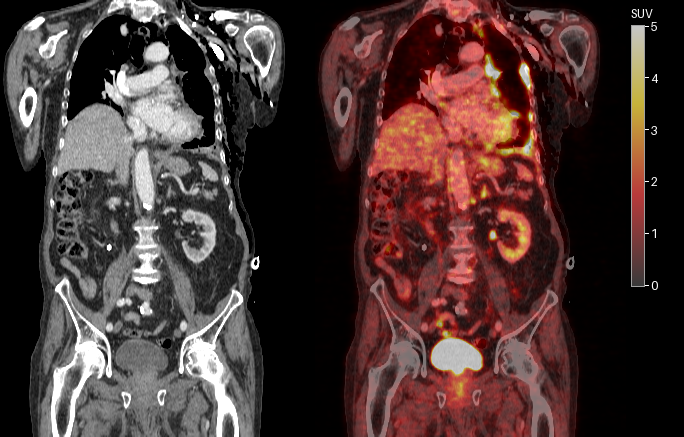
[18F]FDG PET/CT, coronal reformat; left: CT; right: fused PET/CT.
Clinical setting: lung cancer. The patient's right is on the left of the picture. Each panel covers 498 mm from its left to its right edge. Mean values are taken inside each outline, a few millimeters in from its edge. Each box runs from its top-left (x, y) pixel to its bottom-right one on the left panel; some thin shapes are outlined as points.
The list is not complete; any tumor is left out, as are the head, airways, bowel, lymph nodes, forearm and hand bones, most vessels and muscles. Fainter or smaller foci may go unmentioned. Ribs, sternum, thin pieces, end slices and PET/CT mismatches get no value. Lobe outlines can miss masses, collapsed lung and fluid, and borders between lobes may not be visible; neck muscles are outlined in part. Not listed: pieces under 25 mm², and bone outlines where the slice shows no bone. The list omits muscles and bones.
The plane lies in the middle of the trunk.
[{"structure": "left adrenal", "location": "(166, 186) to (174, 198)"}, {"structure": "right adrenal", "location": "(111, 180) to (118, 185)"}, {"structure": "left kidney", "location": "(181, 210) to (215, 262)", "uptake": "mean SUV 2.6, above the liver"}, {"structure": "right kidney", "location": "(94, 210) to (99, 215)"}, {"structure": "liver", "location": "(57, 105) to (127, 175)", "uptake": "mean SUV 2.1"}, {"structure": "lower lobe of the left lung", "location": "(182, 118) to (213, 147)"}, {"structure": "lower lobe of the right lung", "location": "(115, 109) to (122, 113)"}, {"structure": "middle lobe of the right lung", "location": "(68, 84) to (118, 119)", "uptake": "mean SUV 0.7, well below the liver"}, {"structure": "upper lobe of the left lung", "location": "(158, 24) to (213, 117)", "uptake": "mean SUV 0.6, well below the liver"}, {"structure": "upper lobe of the right lung", "location": "(70, 15) to (135, 87)", "uptake": "mean SUV 0.6, well below the liver"}, {"structure": "pancreas", "location": "(203, 191) to (213, 200)"}, {"structure": "spleen", "location": "(198, 161) to (217, 181)", "uptake": "mean SUV 1.9, similar to the liver"}, {"structure": "stomach with its contents", "location": "(158, 156) to (188, 175)", "uptake": "mean SUV 2.5, above the liver"}, {"structure": "heart muscle", "location": "outline (178, 105) (190, 107) (198, 118) (199, 128) (195, 136) (187, 142) (166, 142) (161, 138) (161, 135) (179, 137) (186, 133) (190, 127) (187, 116) (176, 110)", "uptake": "mean SUV 2.9, above the liver"}, {"structure": "left atrium", "location": "(133, 94) to (173, 132)", "uptake": "mean SUV 1.9, similar to the liver"}, {"structure": "right atrium", "location": "(128, 116) to (144, 132)", "uptake": "mean SUV 1.8, similar to the liver"}, {"structure": "left ventricle", "location": "(164, 111) to (189, 136)", "uptake": "mean SUV 2.3, similar to the liver"}, {"structure": "aorta", "location": "(134, 148) to (153, 209) and (145, 43) to (168, 61)", "uptake": "mean SUV 1.8, similar to the liver"}, {"structure": "left iliac or femoral artery", "location": "(141, 302) to (151, 314) and (180, 321) to (186, 329)"}, {"structure": "right iliac or femoral artery", "location": "(117, 298) to (123, 305) and (106, 323) to (111, 329)"}, {"structure": "left iliac or femoral vein", "location": "(138, 289) to (151, 299) and (174, 328) to (180, 337)"}, {"structure": "right iliac or femoral vein", "location": "(125, 283) to (136, 297) and (114, 321) to (121, 331)", "uptake": "mean SUV 1.1, below the liver"}, {"structure": "IVC", "location": "outline (133, 131) (136, 133) (144, 133) (146, 131) (146, 136) (141, 142) (134, 138) (132, 139) (132, 145) (130, 146) (132, 151) (128, 159) (126, 183) (120, 183) (119, 176) (115, 172) (117, 154) (123, 139) (128, 135) (132, 135)", "uptake": "mean SUV 1.9, similar to the liver"}, {"structure": "portal or splenic vein", "location": "(191, 188) to (198, 194)"}, {"structure": "pulmonary artery", "location": "(126, 66) to (166, 93)", "uptake": "mean SUV 1.4, below the liver"}]
On PET there is increased uptake at (175, 231) to (179, 237) and (205, 238) to (207, 241), in or next to the left kidney (brightest of these: peak above the display maximum of SUV 5).
Focal uptake in the left lung field, in or next to the upper lobe of the left lung, at (203, 62) to (215, 89): peak above the display maximum of SUV 5. An area of increased uptake lies in the chest, left of the midline, next to the upper lobe of the left lung, covering (169, 54) to (185, 97); peak above the display maximum of SUV 5. Focal uptake in the chest, left of the midline, next to the lower lobe of the left lung and a left rib, at (206, 133) to (216, 153): peak above the display maximum of SUV 5. A focus of increased uptake lies in the chest, left of the midline, next to the upper lobe of the left lung and a left rib, at (213, 113) to (216, 121); peak above the display maximum of SUV 5. Focal uptake in the chest, left of the midline, next to the lower lobe of the left lung, at (186, 148) to (201, 153): SUV up to 4.5 here. Focal uptake in the chest, left of the midline, next to the upper lobe of the left lung, at (163, 30) to (167, 37): SUV up to 4.0 here.
There is increased uptake at (116, 338) to (165, 374) and (129, 332) to (132, 335) (brightest of these: peak above the display maximum of SUV 5).